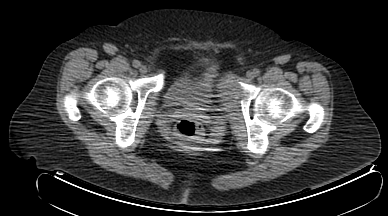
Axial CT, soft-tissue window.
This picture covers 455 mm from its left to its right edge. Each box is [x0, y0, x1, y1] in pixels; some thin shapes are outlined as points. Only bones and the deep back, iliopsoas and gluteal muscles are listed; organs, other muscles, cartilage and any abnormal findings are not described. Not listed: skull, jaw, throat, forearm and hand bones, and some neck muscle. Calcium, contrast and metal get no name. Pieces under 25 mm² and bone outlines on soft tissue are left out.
Pelvic level.
[{"structure": "left acetabulum, superior pubic ramus and ischium", "location": "[236, 82, 274, 154]"}, {"structure": "right acetabulum, superior pubic ramus and ischium", "location": "outline 158,75 163,76 163,84 146,98 136,123 133,141 127,146 120,146 116,141 116,123 111,118 129,109 136,109 138,94 131,87 130,81"}, {"structure": "left femur", "location": "[254, 87, 323, 131]"}, {"structure": "right femur", "location": "[86, 77, 131, 116] and [65, 96, 79, 119]"}, {"structure": "left gluteus maximus", "location": "outline 320,133 324,135 324,141 297,166 272,178 245,186 225,190 215,186 217,178 242,171 277,151"}, {"structure": "right gluteus maximus", "location": "outline 71,124 81,125 105,139 120,152 164,170 169,174 170,181 166,185 159,185 102,166 87,152 72,131"}, {"structure": "right gluteus medius", "location": "[59, 66, 75, 96]"}, {"structure": "left iliopsoas muscle", "location": "[262, 66, 284, 85]"}, {"structure": "right iliopsoas muscle", "location": "[110, 56, 132, 74]"}]